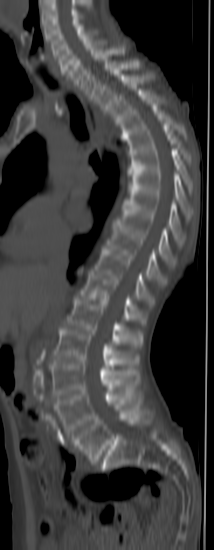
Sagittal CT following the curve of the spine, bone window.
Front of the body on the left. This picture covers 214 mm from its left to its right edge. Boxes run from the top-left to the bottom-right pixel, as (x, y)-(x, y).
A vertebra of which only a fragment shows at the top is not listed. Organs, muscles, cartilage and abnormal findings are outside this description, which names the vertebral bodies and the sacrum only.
The vertebral bodies shown are:
- C3: (41, 5)-(57, 19)
- C4: (44, 20)-(60, 39)
- C5: (51, 40)-(66, 51)
- C6: (60, 53)-(75, 66)
- C7: (69, 64)-(83, 80)
- T1: (82, 78)-(100, 94)
- T2: (95, 88)-(114, 106)
- T3: (109, 100)-(130, 119)
- T4: (120, 115)-(143, 134)
- T5: (127, 130)-(153, 149)
- T6: (131, 150)-(158, 169)
- T7: (132, 170)-(159, 191)
- T8: (129, 190)-(158, 214)
- T9: (119, 213)-(150, 234)
- T10: (108, 235)-(140, 255)
- T11: (97, 253)-(128, 279)
- T12: (84, 278)-(112, 301)
- L1: (69, 303)-(102, 329)
- L2: (56, 330)-(89, 359)
- L3: (53, 365)-(84, 394)
- L4: (56, 395)-(94, 429)
- L5: (80, 423)-(109, 459)
- Sacrum and coccyx: (102, 430)-(190, 539)